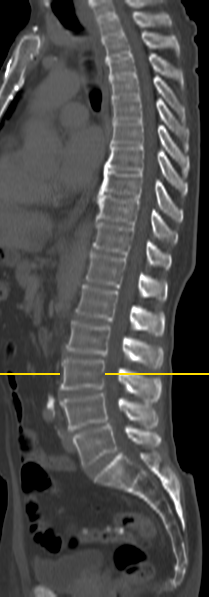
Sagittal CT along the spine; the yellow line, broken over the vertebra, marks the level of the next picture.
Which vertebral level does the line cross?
Level: L3.
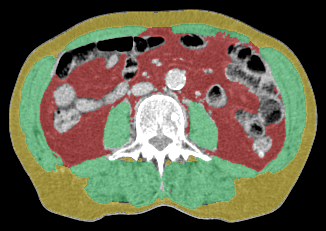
CT, axial slice, soft-tissue window, with three tissues tinted.
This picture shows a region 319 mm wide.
Body composition at L3:
Yellow: subcutaneous fat, 113 cm²
Red: visceral fat, 120 cm²
Green: skeletal muscle, 142 cm²